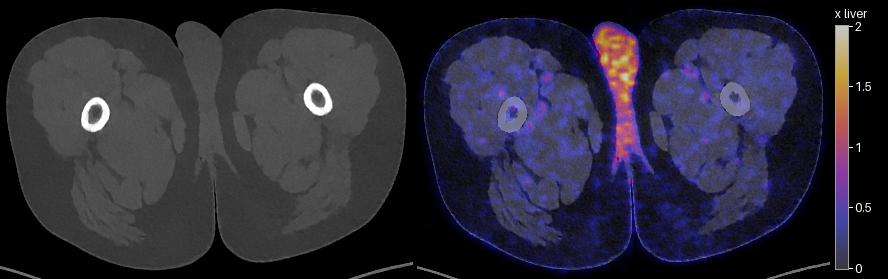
PET/CT with FDG, axial slice (bone window); left: CT; right: fused PET/CT.
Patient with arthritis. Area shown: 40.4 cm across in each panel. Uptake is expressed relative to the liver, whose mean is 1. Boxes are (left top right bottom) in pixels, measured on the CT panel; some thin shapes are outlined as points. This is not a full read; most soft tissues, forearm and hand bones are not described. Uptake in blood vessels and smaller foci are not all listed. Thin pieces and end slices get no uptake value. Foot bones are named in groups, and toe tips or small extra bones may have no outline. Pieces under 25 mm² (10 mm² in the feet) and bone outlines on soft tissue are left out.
Thigh level.
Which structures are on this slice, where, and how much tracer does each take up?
Outlined structures:
- Left gluteus maximus: (320 159 344 199); mean uptake 0.2 times the liver's
- Right gluteus maximus: (79 171 129 232); mean uptake 0.1 times the liver's
- Left femur: (303 81 332 115); mean uptake 0.2 times the liver's
- Right femur: (80 95 110 132); mean uptake 0.2 times the liver's
Increased uptake between the thighs covers (176 26 220 117) (peak above 2 times the liver's mean, the top of the scale). There is a focus of increased uptake between the thighs (peak uptake 1.4 times the liver's mean), at (197 121 218 160).